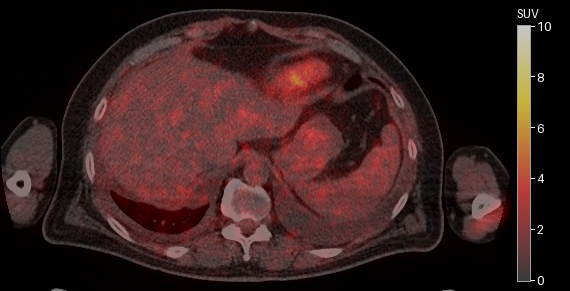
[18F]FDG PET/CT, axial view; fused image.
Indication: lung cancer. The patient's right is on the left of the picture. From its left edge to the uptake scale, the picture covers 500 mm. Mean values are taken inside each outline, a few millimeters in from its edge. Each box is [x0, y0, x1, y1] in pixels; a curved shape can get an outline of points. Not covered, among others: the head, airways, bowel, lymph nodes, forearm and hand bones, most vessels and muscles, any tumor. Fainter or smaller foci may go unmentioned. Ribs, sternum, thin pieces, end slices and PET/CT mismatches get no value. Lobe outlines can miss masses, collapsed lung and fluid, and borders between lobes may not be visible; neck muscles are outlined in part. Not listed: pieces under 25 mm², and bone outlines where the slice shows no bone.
Lower chest and upper abdomen.
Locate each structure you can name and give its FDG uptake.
The liver is at [100, 54, 299, 203], SUVmean 1.6. Left lower lobe: [349, 76, 357, 86]. Right lower lobe at [112, 194, 207, 233]. The spleen is at [295, 124, 399, 223], SUVmean 1.9, above the liver. Stomach, [274, 113, 342, 183], SUVmean 2.1, above the liver. The right ventricle is at [278, 64, 319, 86]. Aorta [243, 158, 268, 184]: SUVmean 1.8, similar to the liver. Inferior vena cava: [203, 153, 219, 167]. The left deep back muscles are at [252, 241, 305, 267], SUVmean 0.9. Right deep back muscles, [191, 238, 240, 263], SUVmean 0.9. Left humerus [472, 194, 500, 218]: SUVmean 0.7. The right humerus is at [7, 170, 30, 196], SUVmean 0.5. Vertebrae (parts of two levels): [234, 179, 267, 197] and [221, 181, 237, 220] and [223, 224, 239, 232] and [257, 225, 270, 235] and outline 223,231 228,235 239,233 244,238 259,233 267,236 268,240 264,238 252,241 248,245 248,260 244,260 243,245 233,238 224,237 221,234. Right ribs: [95, 98, 106, 118] and [86, 151, 93, 178] and [107, 216, 131, 240] and [164, 247, 187, 257]. Left ribs: [391, 87, 402, 106] and [409, 139, 416, 157] and [392, 193, 407, 217] and [311, 248, 342, 257].